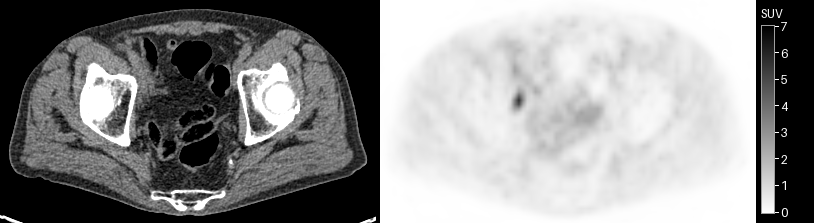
[18F]FDG PET/CT, axial slice; left: CT; right: PET, darker meaning more uptake.
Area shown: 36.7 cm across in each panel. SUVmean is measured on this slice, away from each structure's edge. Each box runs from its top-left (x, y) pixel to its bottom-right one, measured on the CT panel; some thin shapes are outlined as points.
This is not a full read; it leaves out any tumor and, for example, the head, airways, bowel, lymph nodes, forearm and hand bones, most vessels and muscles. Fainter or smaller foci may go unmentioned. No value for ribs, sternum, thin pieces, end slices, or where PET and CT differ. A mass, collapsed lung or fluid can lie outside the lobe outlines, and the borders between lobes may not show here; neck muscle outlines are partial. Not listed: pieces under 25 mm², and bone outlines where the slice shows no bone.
The slice passes through the pelvis.
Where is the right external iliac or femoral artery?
At (126, 50) to (139, 64).
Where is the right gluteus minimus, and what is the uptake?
Outline (63, 75) (79, 117) (93, 134) (75, 129) (58, 109) (58, 81); mean SUV 0.8.
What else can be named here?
Right gluteus maximus: outline (34, 136) (78, 152) (110, 159) (139, 182) (147, 192) (147, 200) (135, 200) (83, 175) (32, 164) (26, 152); mean SUV 0.7
Left iliac bone and acetabulum: (237, 62) to (299, 144); mean SUV 0.4
Left gluteus medius: (300, 73) to (339, 141); mean SUV 0.9
Left external iliac or femoral artery: (240, 45) to (251, 58)
Right external iliac or femoral vein: (132, 64) to (147, 92)
Right iliopsoas muscle: (77, 41) to (127, 72); mean SUV 1.0
Left femur: (265, 84) to (296, 113); mean SUV 0.3
Right gluteus medius: (29, 78) to (62, 140); mean SUV 0.8
Sacrum: (151, 190) to (224, 209); mean SUV 0.4
Left iliopsoas muscle: (248, 36) to (293, 67); mean SUV 0.9
Left gluteus minimus: outline (309, 65) (317, 73) (316, 104) (302, 126) (291, 132) (289, 125) (305, 103) (308, 87) (306, 68); mean SUV 0.8
Right iliac bone and acetabulum: (81, 64) to (136, 146); mean SUV 0.5
Left gluteus maximus: (231, 130) to (347, 197); mean SUV 0.7
Left external iliac or femoral vein: (232, 58) to (243, 73)
Further areas of uptake in the abdomen or pelvis: (136, 96) to (141, 105); SUV up to 5.5 here.